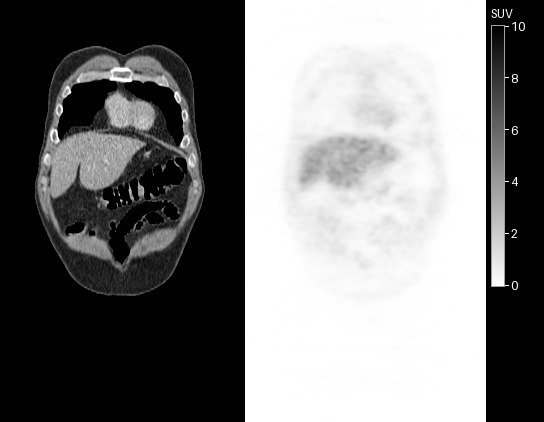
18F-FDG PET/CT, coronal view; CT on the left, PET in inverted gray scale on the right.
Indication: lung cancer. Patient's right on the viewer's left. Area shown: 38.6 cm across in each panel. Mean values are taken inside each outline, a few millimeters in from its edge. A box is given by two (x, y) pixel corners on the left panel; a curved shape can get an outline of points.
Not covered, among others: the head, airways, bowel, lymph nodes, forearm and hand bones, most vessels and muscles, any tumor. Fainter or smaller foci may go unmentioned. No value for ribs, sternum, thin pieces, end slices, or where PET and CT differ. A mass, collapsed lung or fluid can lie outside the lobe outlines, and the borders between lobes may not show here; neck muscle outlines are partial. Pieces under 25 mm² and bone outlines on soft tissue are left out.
The plane lies in the front part of the trunk.
Liver (49, 133)-(144, 196): SUVmean 2.8. The right middle lobe is at (58, 83)-(116, 136), SUVmean 0.3. The left upper lobe is at outline (133, 81) (142, 84) (154, 83) (162, 88) (168, 88) (172, 92) (173, 98) (180, 109) (182, 138) (179, 143) (176, 142) (176, 139) (168, 130) (166, 118) (159, 105) (151, 98) (139, 97) (127, 87) (126, 84), SUVmean 0.4. Right upper lobe: outline (103, 79) (104, 81) (109, 81) (109, 83) (103, 83) (102, 85) (88, 85) (87, 87) (81, 87) (80, 89) (71, 91) (72, 86) (75, 84) (92, 83) (93, 81) (102, 81). The myocardium is at (131, 99)-(156, 128). Left ventricle at (138, 109)-(148, 125). Right ventricle (104, 92)-(135, 127): SUVmean 1.3. Sternum at (110, 68)-(131, 82). Right ribs: (63, 86)-(69, 93) and (56, 105)-(61, 113) and (51, 129)-(56, 142) and (43, 154)-(48, 162). Left ribs at (174, 92)-(180, 102) and (182, 111)-(187, 119) and (182, 135)-(189, 145) and (189, 154)-(194, 164).